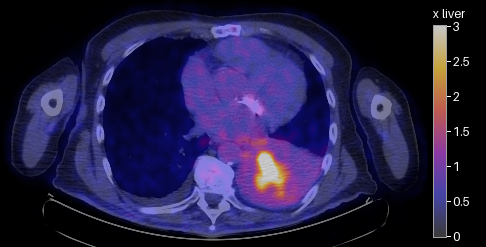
PET/CT with FDG, axial view; PET fused with CT.
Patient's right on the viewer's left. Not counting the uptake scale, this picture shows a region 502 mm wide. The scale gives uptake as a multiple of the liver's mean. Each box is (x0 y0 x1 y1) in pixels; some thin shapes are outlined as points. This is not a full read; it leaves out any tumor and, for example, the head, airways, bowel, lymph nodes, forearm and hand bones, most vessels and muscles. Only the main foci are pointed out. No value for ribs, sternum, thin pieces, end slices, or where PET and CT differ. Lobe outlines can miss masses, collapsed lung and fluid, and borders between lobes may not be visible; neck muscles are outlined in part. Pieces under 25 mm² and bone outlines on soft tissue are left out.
The slice passes through the chest.
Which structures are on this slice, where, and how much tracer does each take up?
The right lower lobe is at (104 101 189 196) and (190 137 196 147) and (181 151 187 154), mean uptake 0.3 times the liver's. Right middle lobe (104 38 203 115): mean uptake 0.3 times the liver's. The left upper lobe is at (296 60 328 144) and (281 125 288 132), mean uptake 0.3 times the liver's. Myocardium, (249 59 301 121), mean uptake 0.7 times the liver's. Left atrium (199 95 264 136): mean uptake 0.8 times the liver's. Right atrium (181 56 214 109): mean uptake 0.8 times the liver's. Left ventricle: (246 73 288 111). Right ventricle, (216 38 276 72), mean uptake 0.7 times the liver's. The aorta is at (216 68 240 88) and (218 142 241 163), mean uptake 0.9 times the liver's. Left deep back muscles (218 212 254 227): mean uptake 0.4 times the liver's. Right deep back muscles, (174 210 207 230), mean uptake 0.5 times the liver's. Left humerus, (371 95 390 118), mean uptake 0.2 times the liver's. Right humerus (41 89 62 115): mean uptake 0.3 times the liver's. Sternum at (211 24 241 37). The vertebrae (parts of two levels) are at (196 158 228 187) and (209 170 230 195) and (198 194 206 206) and (219 201 227 206) and (202 206 228 222). Right ribs at (124 42 141 56) and (103 69 112 85) and (97 96 104 112) and (97 126 103 142) and (103 158 112 183) and outline 195,188 198,198 182,209 159,213 142,211 143,208 169,206 184,201 192,195. Left ribs: (311 56 324 74) and (327 91 334 107) and (329 124 336 143) and (322 155 331 174) and (294 186 317 213) and (228 190 241 207).
Increased uptake in the chest, left of the midline covers (242 138 294 200) (peak over 3 x liver, where the scale ends). There is a focus of increased uptake in the chest, left of the midline, next to the aorta (peak uptake 1.5 times the liver's mean), at (245 152 251 158).